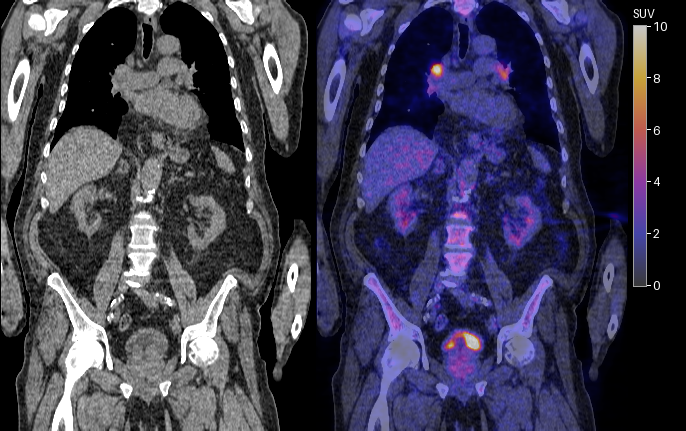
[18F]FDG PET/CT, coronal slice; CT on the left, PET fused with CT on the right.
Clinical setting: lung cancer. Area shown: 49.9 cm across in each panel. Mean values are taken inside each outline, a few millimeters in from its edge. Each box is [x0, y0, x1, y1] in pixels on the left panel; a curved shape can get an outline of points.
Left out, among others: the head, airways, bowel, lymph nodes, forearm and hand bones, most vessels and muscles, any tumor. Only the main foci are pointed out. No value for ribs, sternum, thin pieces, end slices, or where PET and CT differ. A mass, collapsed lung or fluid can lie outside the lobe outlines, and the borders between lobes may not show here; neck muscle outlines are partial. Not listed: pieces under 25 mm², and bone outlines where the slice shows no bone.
The plane lies in the middle of the trunk.
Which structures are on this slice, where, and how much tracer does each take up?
Left adrenal gland at [168, 172, 181, 183]. Right adrenal gland at [116, 159, 128, 173]. Urinary bladder [126, 330, 167, 353]: peak above SUV 10, the top of the scale. The left kidney is at [186, 195, 224, 248], SUVmean 2.7. The right kidney is at [70, 186, 101, 233], SUVmean 2.7. The liver is at [46, 127, 121, 213], SUVmean 2.2. The left lower lobe is at [208, 111, 243, 151], SUVmean 0.4. Right lower lobe [51, 97, 126, 147]: SUVmean 0.7. Right middle lobe, [68, 86, 119, 102], SUVmean 0.8. Left upper lobe [161, 2, 234, 115]: SUVmean 0.7. The right upper lobe is at [69, 7, 135, 91], SUVmean 0.7. The spleen is at [212, 148, 234, 171], SUVmean 1.6. Stomach [168, 148, 189, 162]: SUVmean 2.2. The myocardium is at [173, 94, 199, 130], SUVmean 1.3. Left atrium, [134, 86, 177, 123], SUVmean 1.6. Left ventricle: [173, 101, 187, 123]. Aorta, [141, 159, 160, 192] and [157, 36, 179, 53], SUVmean 1.9. Left iliac artery [152, 292, 173, 304] and [173, 315, 179, 321]: SUVmean 1.8. Right iliac artery: [110, 294, 123, 306] and [108, 313, 112, 321]. The left iliac vein is at [133, 285, 154, 304], SUVmean 1.6. Left external iliac vein [171, 322, 180, 333]: SUVmean 1.9. Right iliac vein, [118, 277, 126, 291] and [112, 309, 119, 321], SUVmean 2.3. The portal and splenic vein is at [185, 171, 193, 175]. Pulmonary artery, [122, 60, 178, 89], SUVmean 1.6. Right gluteus medius, [35, 298, 54, 346], SUVmean 0.9. The left gluteus minimus is at [220, 290, 236, 334], SUVmean 0.8. Right gluteus minimus, [51, 290, 67, 340], SUVmean 1.0. Left iliopsoas, [168, 257, 222, 325] and [212, 349, 228, 385], SUVmean 1.1. Right iliopsoas, outline 115,236 120,236 121,242 120,267 114,289 105,307 103,319 101,323 94,323 80,308 80,305 76,303 66,285 86,300 92,302 96,277 107,259, SUVmean 1.1. Left ilium and acetabulum, outline 229,274 234,277 235,286 228,290 223,300 215,320 215,333 213,336 202,336 190,346 186,346 182,363 181,337 183,330 193,324 199,324 204,319 209,305 223,288 224,279, SUVmean 2.2. Left inferior pubic (ischiopubic) ramus, [159, 380, 170, 396], SUVmean 2.1. Right ilium and acetabulum outline 53,272 57,272 62,284 83,314 104,330 111,368 108,368 105,358 103,357 102,359 93,344 90,342 76,344 73,340 74,328 65,302 61,294 52,288 48,282 48,277: SUVmean 2.3. Right inferior pubic (ischiopubic) ramus at [121, 382, 131, 396]. Left femur [189, 337, 217, 364]: SUVmean 1.2. Right femur outline 79,339 97,341 102,350 101,363 96,368 95,366 87,368 72,386 69,395 72,430 51,430 55,410 65,389 65,358 71,345: SUVmean 1.1. Left humerus, [263, 45, 281, 93] and [254, 7, 258, 14], SUVmean 1.1. Right humerus [7, 58, 28, 121] and [28, 13, 45, 31]: SUVmean 1.5. Left scapula [226, 0, 254, 23]: SUVmean 1.9. Right scapula [43, 7, 66, 35] and [24, 0, 37, 3]: SUVmean 1.9. Vertebrae (parts of six levels), [138, 0, 158, 10] and [145, 9, 154, 14] and [136, 212, 148, 216] and [129, 225, 154, 246] and [127, 253, 154, 274] and [127, 281, 137, 286], SUVmean 3.4. Right ribs: [108, 0, 129, 8] and [83, 22, 93, 33] and [72, 45, 78, 53] and [65, 66, 70, 74] and [61, 84, 67, 95] and [59, 101, 64, 111] and [49, 118, 56, 130] and [44, 144, 48, 156] and [41, 172, 45, 181] and [41, 197, 47, 207]. Left ribs: [202, 13, 211, 21] and [219, 34, 225, 44] and [228, 56, 232, 66] and [230, 77, 235, 87] and [235, 97, 239, 111] and [240, 122, 246, 132] and [246, 150, 250, 160] and [246, 176, 248, 186].
Increased uptake in or close to the left kidney lies at [195, 236, 202, 244] and [210, 217, 215, 222]; brightest of these: peak SUV 5.0 in this picture. Increased uptake in or close to the right kidney lies at [86, 219, 90, 226]; peak SUV 5.0 in this picture.
Focal uptake in the chest, right of the midline, next to the right upper lobe and the pulmonary artery, at [113, 62, 126, 80]: peak above SUV 10, the top of the scale. There is a focus of increased uptake in the chest, left of the midline, next to the left upper lobe (peak SUV 6.3 in this picture), at [181, 64, 193, 80]. Focal uptake in the lower neck or upper chest, near the midline, next to the spine, at [143, 7, 151, 14]: peak SUV 4.0 in this picture. Focal uptake in the chest, right of the midline, at [112, 86, 116, 91]: peak SUV 3.5 in this picture. At the edge of a vertebra, degenerative change or muscle can take up FDG; infection, inflammation or a tumor can look the same.